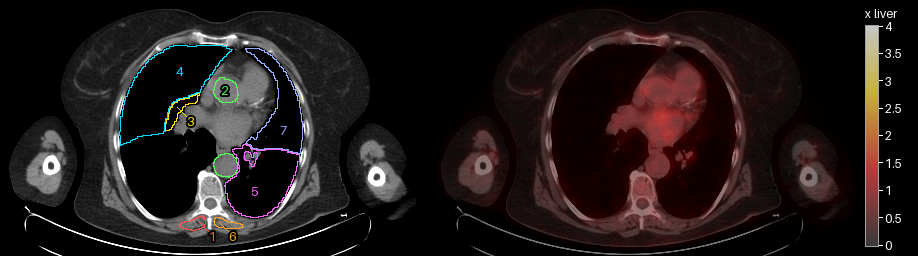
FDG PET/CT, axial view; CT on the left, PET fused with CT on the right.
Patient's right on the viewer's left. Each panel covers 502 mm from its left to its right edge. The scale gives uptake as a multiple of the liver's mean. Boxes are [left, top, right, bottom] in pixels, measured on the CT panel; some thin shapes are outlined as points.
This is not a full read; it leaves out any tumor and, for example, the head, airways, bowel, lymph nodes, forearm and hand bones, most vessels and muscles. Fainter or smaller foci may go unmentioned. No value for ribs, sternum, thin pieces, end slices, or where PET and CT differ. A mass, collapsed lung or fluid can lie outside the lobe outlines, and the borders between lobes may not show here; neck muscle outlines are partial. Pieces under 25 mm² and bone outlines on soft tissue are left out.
Chest.
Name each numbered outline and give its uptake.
1: right deep back muscles
2: aorta, mean uptake 0.8 times the liver's
3: right middle lobe
4: right upper lobe, mean uptake 0.1 times the liver's
5: left lower lobe, mean uptake 0.2 times the liver's
6: left deep back muscles
7: left upper lobe, mean uptake 0.2 times the liver's
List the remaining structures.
Right lower lobe: [120, 131, 213, 217]; mean uptake 0.2 times the liver's
Left atrium: [213, 112, 247, 136]; mean uptake 1.2 times the liver's
Right atrium: [205, 81, 209, 89]
Junction of the right ventricular outflow tract and the main pulmonary artery: [241, 66, 268, 100]; mean uptake 0.8 times the liver's
Left humerus: [369, 167, 384, 186]; mean uptake 0.2 times the liver's
Right humerus: [43, 155, 59, 174]; mean uptake 0.2 times the liver's
Sternum: [199, 34, 229, 44]
Vertebrae (parts of two levels): [187, 172, 232, 220] and [208, 217, 210, 228]; mean uptake 0.7 times the liver's
Right ribs: [144, 54, 151, 61] and [116, 96, 123, 117] and [114, 133, 118, 150] and [118, 160, 125, 182] and [132, 197, 160, 220]
Left ribs: [295, 84, 303, 103] and [303, 121, 308, 136] and [299, 149, 305, 166] and [269, 181, 295, 218]